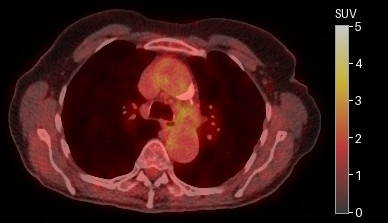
FDG PET/CT, axial view; PET fused with CT.
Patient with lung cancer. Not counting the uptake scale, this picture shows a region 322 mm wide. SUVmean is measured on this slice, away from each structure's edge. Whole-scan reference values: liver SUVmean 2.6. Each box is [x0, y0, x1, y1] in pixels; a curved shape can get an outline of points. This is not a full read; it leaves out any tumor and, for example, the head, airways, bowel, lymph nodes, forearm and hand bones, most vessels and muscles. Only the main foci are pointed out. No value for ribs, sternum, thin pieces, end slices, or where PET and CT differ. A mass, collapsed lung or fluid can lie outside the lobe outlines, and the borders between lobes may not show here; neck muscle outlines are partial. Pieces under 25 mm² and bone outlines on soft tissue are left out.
Chest.
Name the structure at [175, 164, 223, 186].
Left lower lobe.
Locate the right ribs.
At [94, 39, 114, 52] and [59, 87, 66, 104] and [56, 114, 61, 132] and [62, 139, 69, 157] and outline 136,164 137,173 113,188 85,180 81,175 113,179 128,174.
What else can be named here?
Left scapula: outline 279,131 285,132 285,136 275,145 271,159 251,177 241,195 237,196 236,193 253,171 268,159
Right scapula: outline 39,129 44,129 49,134 53,161 68,178 74,190 73,193 70,191 62,174 53,166 49,156 48,144 39,136
Sternum: [144, 38, 198, 55]
Right lower lobe: outline 144,142 127,172 105,178 84,169 121,158
Left upper lobe: [190, 53, 264, 180]; SUVmean 0.6, well below the liver
Left ribs: [230, 56, 243, 70] and [265, 104, 271, 120] and [261, 130, 266, 146] and [244, 153, 255, 173] and outline 171,168 173,174 188,186 220,188 221,190 220,192 187,194 170,178 168,171
Aorta: [167, 125, 198, 163] and [155, 59, 190, 96]; SUVmean 2.0, below the liver
Right upper lobe: [62, 41, 157, 167]; SUVmean 0.6, well below the liver
Vertebrae (parts of two levels): [138, 141, 169, 169] and [118, 173, 150, 190] and [156, 174, 167, 184] and [168, 185, 181, 195] and [147, 187, 154, 207]; SUVmean 1.5
Right deep back muscles: [122, 185, 146, 200]
Left deep back muscles: [156, 188, 181, 203]